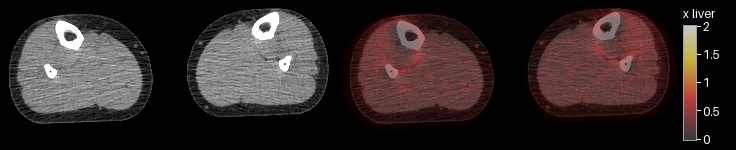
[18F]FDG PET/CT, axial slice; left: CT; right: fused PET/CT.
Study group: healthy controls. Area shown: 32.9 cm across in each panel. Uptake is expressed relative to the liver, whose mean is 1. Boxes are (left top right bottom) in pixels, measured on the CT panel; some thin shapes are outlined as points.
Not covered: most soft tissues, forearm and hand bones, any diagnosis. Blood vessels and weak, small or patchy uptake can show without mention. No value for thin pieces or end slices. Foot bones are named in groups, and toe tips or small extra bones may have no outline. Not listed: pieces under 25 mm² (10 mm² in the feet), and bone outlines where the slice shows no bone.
The slice passes through the lower legs.
Anatomy and uptake:
Left fibula: (279 56 290 71)
Right fibula: (44 64 56 77)
Left tibia: (252 12 279 40); mean uptake 0.1 times the liver's
Right tibia: (55 20 83 49); mean uptake 0.1 times the liver's